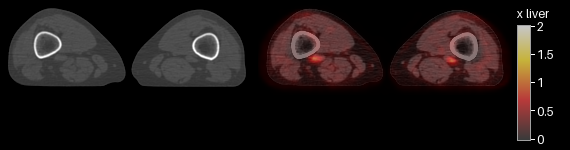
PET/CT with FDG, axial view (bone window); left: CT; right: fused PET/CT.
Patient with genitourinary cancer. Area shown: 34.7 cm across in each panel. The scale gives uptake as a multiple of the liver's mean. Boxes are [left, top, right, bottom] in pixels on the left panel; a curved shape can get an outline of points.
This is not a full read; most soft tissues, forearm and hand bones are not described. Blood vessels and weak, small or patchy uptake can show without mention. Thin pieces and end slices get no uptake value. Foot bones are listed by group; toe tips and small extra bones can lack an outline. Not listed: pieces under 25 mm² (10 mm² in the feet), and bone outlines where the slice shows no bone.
The slice passes through the thighs.
On this slice:
Left femur: [192, 32, 219, 60]; mean uptake 0.1 times the liver's
Right femur: [33, 31, 61, 58]; mean uptake 0.1 times the liver's